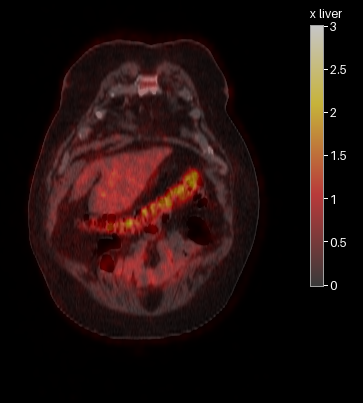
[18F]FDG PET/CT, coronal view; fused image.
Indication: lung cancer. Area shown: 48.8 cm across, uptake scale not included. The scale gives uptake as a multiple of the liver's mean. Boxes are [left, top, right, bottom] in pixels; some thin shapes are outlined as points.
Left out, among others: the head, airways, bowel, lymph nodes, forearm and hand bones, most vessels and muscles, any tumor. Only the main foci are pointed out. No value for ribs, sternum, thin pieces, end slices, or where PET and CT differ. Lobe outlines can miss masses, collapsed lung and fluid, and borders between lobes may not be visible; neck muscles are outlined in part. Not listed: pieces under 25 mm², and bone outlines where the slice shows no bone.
The plane lies in the front part of the trunk.
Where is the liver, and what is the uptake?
At [70, 147, 170, 215]; mean uptake on this slice 0.8 times the whole liver's mean.
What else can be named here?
Sternum: [136, 75, 157, 96]